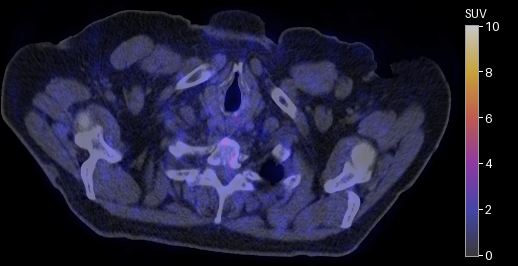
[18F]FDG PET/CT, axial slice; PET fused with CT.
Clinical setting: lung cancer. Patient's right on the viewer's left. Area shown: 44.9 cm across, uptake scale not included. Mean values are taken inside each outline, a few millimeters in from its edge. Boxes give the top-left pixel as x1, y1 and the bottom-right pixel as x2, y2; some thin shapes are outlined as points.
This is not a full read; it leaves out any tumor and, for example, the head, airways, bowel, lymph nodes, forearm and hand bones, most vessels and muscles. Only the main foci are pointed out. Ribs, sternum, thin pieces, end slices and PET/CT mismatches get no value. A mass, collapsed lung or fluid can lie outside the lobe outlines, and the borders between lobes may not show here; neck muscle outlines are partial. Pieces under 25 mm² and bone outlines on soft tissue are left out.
The slice passes through the thoracic inlet.
Anatomy and uptake:
Upper lobe of the left lung: x1=263 y1=164 x2=280 y2=180
Left lobe of the thyroid: x1=243 y1=91 x2=260 y2=121
Right lobe of the thyroid: x1=204 y1=87 x2=221 y2=122; mean SUV 1.4
Left paraspinal muscles: x1=226 y1=192 x2=256 y2=220; mean SUV 1.3
Right paraspinal muscles: x1=184 y1=186 x2=216 y2=214; mean SUV 1.2
Left clavicle: x1=271 y1=88 x2=296 y2=119; mean SUV 0.9
Right clavicle: x1=175 y1=64 x2=213 y2=89; mean SUV 1.0
Left humerus: x1=348 y1=141 x2=375 y2=170
Right humerus: x1=75 y1=111 x2=97 y2=130
Left scapula: outline 346,162 358,170 370,170 370,176 354,185 352,190 359,199 359,207 351,223 343,227 347,195 343,191 328,192 324,183 337,176; mean SUV 1.3
Right scapula: x1=75 y1=125 x2=121 y2=198; mean SUV 1.0
Vertebrae (parts of three levels): x1=217 y1=138 x2=239 y2=148 and x1=208 y1=147 x2=239 y2=168 and outline 208,169 211,170 214,173 214,175 216,176 216,178 219,181 220,185 223,187 228,186 232,182 232,179 237,175 242,176 246,181 248,181 254,187 254,189 234,189 233,191 229,192 223,198 222,205 220,206 219,222 215,222 215,218 217,217 218,214 218,209 220,208 220,193 218,192 217,187 213,183 198,183 197,185 189,185 188,183 189,179 192,176 196,175 197,173 198,175 203,175 204,172; mean SUV 2.0
Right ribs: x1=169 y1=142 x2=195 y2=156 and x1=166 y1=170 x2=199 y2=179
Left ribs: x1=272 y1=146 x2=288 y2=160 and x1=244 y1=170 x2=259 y2=179 and x1=281 y1=175 x2=299 y2=188